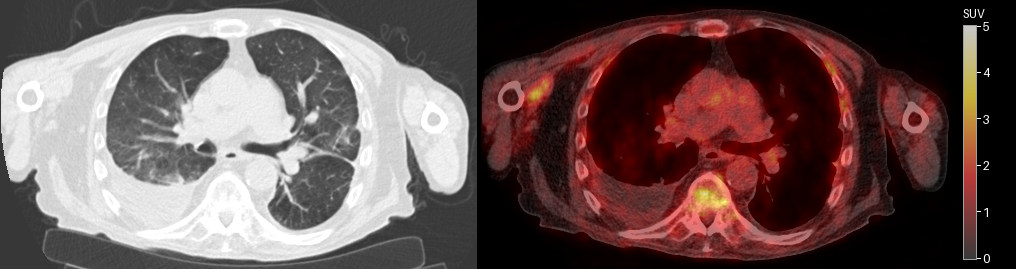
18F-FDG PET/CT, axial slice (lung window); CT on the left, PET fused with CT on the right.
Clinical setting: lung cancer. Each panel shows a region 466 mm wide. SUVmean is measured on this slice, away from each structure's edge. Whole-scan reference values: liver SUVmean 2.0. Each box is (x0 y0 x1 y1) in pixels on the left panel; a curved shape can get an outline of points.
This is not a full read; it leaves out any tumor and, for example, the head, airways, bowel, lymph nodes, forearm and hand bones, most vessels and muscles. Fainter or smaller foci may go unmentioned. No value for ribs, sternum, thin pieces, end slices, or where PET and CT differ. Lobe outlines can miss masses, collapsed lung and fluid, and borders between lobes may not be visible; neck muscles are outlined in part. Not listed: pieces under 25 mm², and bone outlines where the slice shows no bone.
Chest.
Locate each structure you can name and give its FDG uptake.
[{"structure": "left lower lobe", "location": "(268 155 353 229)", "uptake": "SUVmean 0.4, well below the liver"}, {"structure": "right lower lobe", "location": "(163 150 214 180) and (148 178 165 184) and (114 161 130 173)"}, {"structure": "left upper lobe", "location": "(246 29 360 160)", "uptake": "SUVmean 0.5, well below the liver"}, {"structure": "right upper lobe", "location": "(106 35 228 180)", "uptake": "SUVmean 0.5, well below the liver"}, {"structure": "aorta", "location": "(211 69 243 105) and (244 158 276 189)", "uptake": "SUVmean 1.5, below the liver"}, {"structure": "pulmonary artery", "location": "(200 81 279 138) and (288 159 296 171)", "uptake": "SUVmean 1.6, below the liver"}, {"structure": "left deep back muscles", "location": "(232 238 268 252)", "uptake": "SUVmean 1.0"}, {"structure": "right deep back muscles", "location": "(186 235 220 251)", "uptake": "SUVmean 0.9"}, {"structure": "left humerus", "location": "(421 102 447 133)", "uptake": "SUVmean 1.0"}, {"structure": "right humerus", "location": "(17 81 42 111)", "uptake": "SUVmean 0.8"}, {"structure": "sternum", "location": "(215 20 247 36)"}, {"structure": "vertebrae (parts of two levels)", "location": "(206 173 250 209) and (195 212 223 239) and (228 213 259 242) and (223 241 228 251)", "uptake": "SUVmean 2.4"}, {"structure": "right ribs", "location": "(149 32 171 43) and (106 70 120 88) and (97 104 106 117) and (95 133 103 149) and (95 161 106 180) and (103 190 119 214) and outline 198,207 202,211 201,215 191,220 190,230 179,237 146,237 138,234 147,230 168,229"}, {"structure": "left ribs", "location": "(286 22 300 29) and (326 43 344 57) and (352 76 362 92) and (363 110 371 129) and (360 147 370 166) and (346 184 360 208) and outline 257,214 286,235 330,231 319,242 283,242 263,235 256,220"}]
Focal uptake at the level of the chest, 17 cm right of the midline, at (49 89 60 99): peak SUV 3.4 in this picture.